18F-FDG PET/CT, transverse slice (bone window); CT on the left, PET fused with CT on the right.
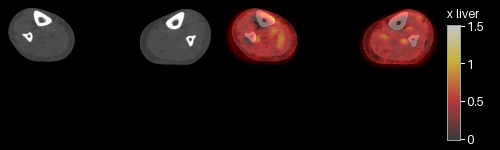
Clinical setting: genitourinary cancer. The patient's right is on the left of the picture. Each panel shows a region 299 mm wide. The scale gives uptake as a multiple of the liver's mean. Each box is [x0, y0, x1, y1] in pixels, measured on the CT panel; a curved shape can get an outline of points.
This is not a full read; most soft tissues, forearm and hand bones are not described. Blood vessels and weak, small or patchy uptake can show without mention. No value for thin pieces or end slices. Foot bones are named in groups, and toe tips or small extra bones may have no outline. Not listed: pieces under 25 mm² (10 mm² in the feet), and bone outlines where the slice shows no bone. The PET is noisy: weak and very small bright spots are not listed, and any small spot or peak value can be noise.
The slice passes through the lower legs.
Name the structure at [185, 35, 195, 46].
Left fibula.
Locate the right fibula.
At [22, 32, 32, 41].
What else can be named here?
Left tibia: [165, 11, 184, 29]; about 0.2 x liver
Right tibia: [33, 10, 51, 26]; about 0.4 x liver